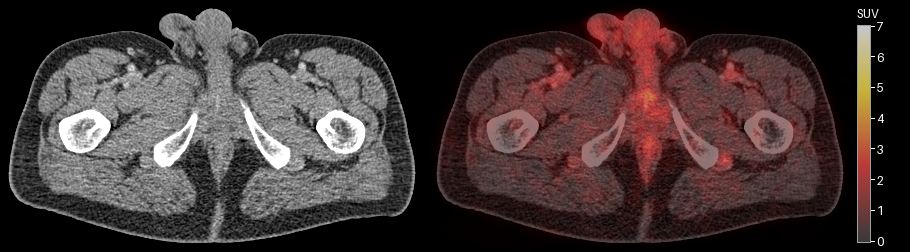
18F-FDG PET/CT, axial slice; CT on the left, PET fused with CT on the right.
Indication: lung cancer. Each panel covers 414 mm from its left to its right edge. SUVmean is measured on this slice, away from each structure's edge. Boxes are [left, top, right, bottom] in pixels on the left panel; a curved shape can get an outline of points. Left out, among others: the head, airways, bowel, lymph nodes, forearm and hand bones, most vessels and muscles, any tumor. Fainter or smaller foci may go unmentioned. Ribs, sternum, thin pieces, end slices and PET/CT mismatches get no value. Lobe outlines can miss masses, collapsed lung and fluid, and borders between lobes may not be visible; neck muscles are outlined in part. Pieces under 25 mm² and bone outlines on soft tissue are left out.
Pelvic level.
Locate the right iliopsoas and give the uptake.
At [95, 90, 114, 110]; SUVmean about 1.0.
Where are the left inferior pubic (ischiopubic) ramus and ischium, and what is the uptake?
Outline 240,99 259,127 288,148 290,157 284,166 275,167 258,149; SUVmean about 0.8.
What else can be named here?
Left femur: [316, 110, 364, 153]; SUVmean about 0.7
Right gluteus maximus: [45, 153, 193, 212]; SUVmean about 0.5
Left gluteus maximus: [245, 153, 387, 217]; SUVmean about 0.5
Left iliopsoas: [315, 91, 333, 110]; SUVmean about 1.0
Right inferior pubic (ischiopubic) ramus and ischium: [154, 111, 196, 166]; SUVmean about 0.8
Right femur: [59, 109, 109, 152]; SUVmean about 0.7